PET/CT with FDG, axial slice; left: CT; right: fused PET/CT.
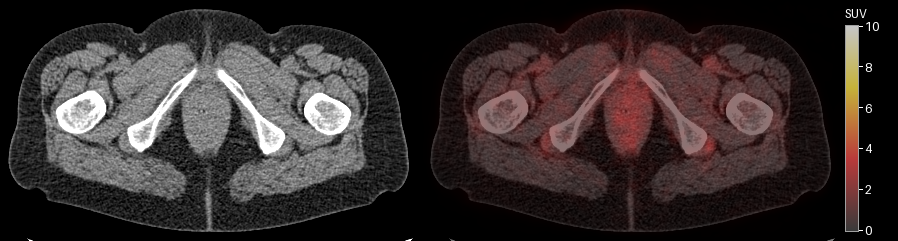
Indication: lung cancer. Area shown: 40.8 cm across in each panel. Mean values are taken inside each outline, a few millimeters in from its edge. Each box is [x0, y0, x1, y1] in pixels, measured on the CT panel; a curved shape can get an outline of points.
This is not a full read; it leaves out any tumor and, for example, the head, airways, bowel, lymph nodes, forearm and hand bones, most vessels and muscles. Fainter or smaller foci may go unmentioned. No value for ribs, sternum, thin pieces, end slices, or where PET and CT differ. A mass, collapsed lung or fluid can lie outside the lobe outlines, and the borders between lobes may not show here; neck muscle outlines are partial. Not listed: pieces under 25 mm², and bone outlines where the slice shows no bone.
Pelvis.
Structures:
- Left gluteus maximus: [233, 139, 360, 200]; SUVmean about 0.5
- Right gluteus maximus: [50, 135, 183, 195]; SUVmean about 0.5
- Left iliopsoas: [304, 81, 320, 94]
- Right iliopsoas: [91, 76, 104, 91]
- Left inferior pubic (ischiopubic) ramus and ischium: outline 215,67 231,76 258,114 283,132 283,142 275,151 267,154 262,151 255,126 238,99 216,75; SUVmean about 0.8
- Right inferior pubic (ischiopubic) ramus and ischium: outline 193,69 197,71 191,80 158,121 151,145 138,151 130,143 128,127 149,118 172,87; SUVmean about 0.9
- Left femur: [304, 93, 351, 135]; SUVmean about 0.8
- Right femur: [55, 90, 105, 133]; SUVmean about 0.9